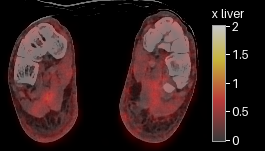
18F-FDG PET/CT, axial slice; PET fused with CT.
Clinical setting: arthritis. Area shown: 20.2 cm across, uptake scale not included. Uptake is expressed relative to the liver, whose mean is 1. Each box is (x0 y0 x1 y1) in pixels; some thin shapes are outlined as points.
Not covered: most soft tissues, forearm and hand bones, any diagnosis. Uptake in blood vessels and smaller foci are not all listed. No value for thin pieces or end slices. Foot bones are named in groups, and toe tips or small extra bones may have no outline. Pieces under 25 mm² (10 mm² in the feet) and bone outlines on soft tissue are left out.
The slice passes through the ankles or feet.
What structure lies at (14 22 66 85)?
Right tarsal bones, mean uptake 0.1 times the liver's.
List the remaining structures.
Left tarsal bones: (144 16 189 91); mean uptake 0.2 times the liver's